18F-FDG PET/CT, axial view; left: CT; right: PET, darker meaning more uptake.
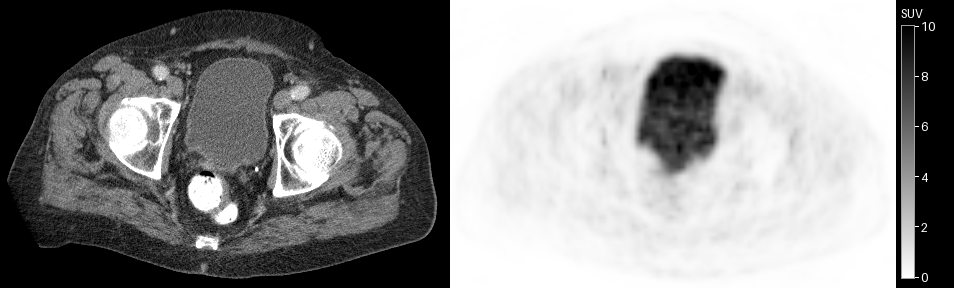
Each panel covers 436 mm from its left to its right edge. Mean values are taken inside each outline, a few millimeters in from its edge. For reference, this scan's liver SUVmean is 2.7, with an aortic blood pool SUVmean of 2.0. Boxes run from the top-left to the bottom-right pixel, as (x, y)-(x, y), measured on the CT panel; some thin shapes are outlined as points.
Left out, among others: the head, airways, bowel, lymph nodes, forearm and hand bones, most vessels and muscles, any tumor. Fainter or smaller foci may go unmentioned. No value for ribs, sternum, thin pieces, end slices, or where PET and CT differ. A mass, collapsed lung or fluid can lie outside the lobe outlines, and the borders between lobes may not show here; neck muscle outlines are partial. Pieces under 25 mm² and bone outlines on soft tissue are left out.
Pelvis.
Urinary bladder, (186, 58)-(272, 164), peak above SUV 10, the top of the scale. Left external iliac or femoral artery (291, 84)-(310, 99): SUVmean 2.0, below the liver. The right external iliac or femoral artery is at (154, 66)-(168, 79). The left external iliac or femoral vein is at (274, 90)-(291, 108), SUVmean 1.3, below the liver. Right external iliac or femoral vein: (168, 77)-(182, 94). The left gluteus maximus is at (237, 197)-(394, 253), SUVmean 0.6. Right gluteus maximus, (43, 169)-(179, 242), SUVmean 0.7. Left gluteus medius (352, 175)-(382, 196) and (388, 157)-(396, 166): SUVmean 0.6. The right gluteus medius is at (51, 100)-(90, 171), SUVmean 0.8. Left gluteus minimus at outline (365, 137) (368, 138) (368, 151) (364, 159) (345, 182) (337, 182) (359, 151). Right gluteus minimus, outline (92, 94) (96, 95) (96, 102) (91, 120) (117, 162) (101, 157) (83, 128) (81, 110) (86, 98), SUVmean 0.8. Left iliopsoas, (298, 92)-(354, 117), SUVmean 1.1. Right iliopsoas, (111, 63)-(157, 94), SUVmean 0.8. The left hip bone around the acetabulum is at (272, 114)-(327, 196), SUVmean 0.9. Right ilium and acetabulum (112, 97)-(181, 179): SUVmean 0.9. The coccyx or lowest sacrum is at (195, 237)-(217, 248). The left femur is at (292, 127)-(342, 174), SUVmean 0.4. The right femur is at (107, 105)-(149, 146), SUVmean 0.6.